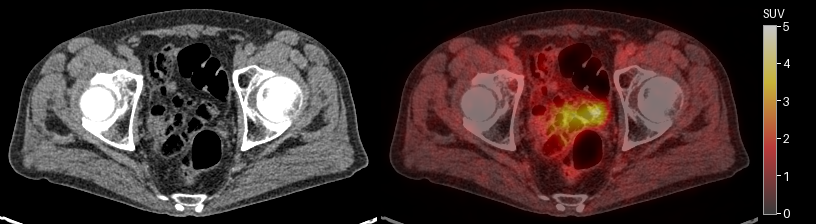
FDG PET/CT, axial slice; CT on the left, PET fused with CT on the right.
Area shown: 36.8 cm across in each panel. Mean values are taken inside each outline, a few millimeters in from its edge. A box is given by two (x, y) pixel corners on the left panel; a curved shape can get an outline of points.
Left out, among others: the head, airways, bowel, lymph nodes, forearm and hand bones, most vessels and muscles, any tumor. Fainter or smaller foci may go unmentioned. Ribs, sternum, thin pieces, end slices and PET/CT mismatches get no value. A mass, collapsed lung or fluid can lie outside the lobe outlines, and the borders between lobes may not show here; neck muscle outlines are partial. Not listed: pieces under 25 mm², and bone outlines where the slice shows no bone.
Pelvis.
| Structure | Location | Uptake |
|---|---|---|
| left external iliac or femoral artery | (245, 43)-(256, 55) | - |
| right external iliac or femoral artery | (117, 45)-(131, 56) | - |
| left external iliac or femoral vein | (234, 51)-(246, 67) | - |
| right external iliac or femoral vein | (128, 56)-(140, 72) | - |
| left gluteus maximus | (226, 134)-(350, 199) | SUVmean 0.7 |
| right gluteus maximus | outline (32, 140) (116, 163) (153, 193) (157, 202) (140, 201) (73, 173) (35, 167) (26, 158) | SUVmean 0.6 |
| left gluteus medius | (306, 88)-(336, 141) | SUVmean 0.7 |
| right gluteus medius | (29, 85)-(60, 141) | SUVmean 0.7 |
| left gluteus minimus | outline (314, 73) (321, 89) (321, 105) (316, 115) (298, 132) (295, 125) (302, 118) (311, 99) | SUVmean 0.8 |
| right gluteus minimus | outline (58, 89) (68, 112) (90, 136) (72, 132) (55, 115) (52, 105) | SUVmean 0.9 |
| left iliopsoas | (251, 40)-(290, 67) | SUVmean 1.0 |
| right iliopsoas | (77, 43)-(124, 70) | SUVmean 1.0 |
| left hip bone around the acetabulum | (232, 65)-(290, 150) | SUVmean 0.5 |
| right ilium and acetabulum | (84, 69)-(142, 150) | SUVmean 0.5 |
| coccyx or lowest sacrum | (172, 194)-(205, 210) | SUVmean 0.5 |
| left femur | (256, 74)-(303, 122) | SUVmean 0.3 |
| right femur | (78, 86)-(115, 120) | SUVmean 0.3 |
There is also increased uptake at (208, 109)-(218, 115) (peak SUV 4.2 in this picture).